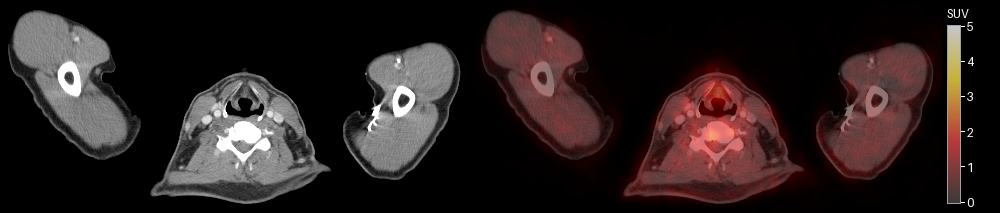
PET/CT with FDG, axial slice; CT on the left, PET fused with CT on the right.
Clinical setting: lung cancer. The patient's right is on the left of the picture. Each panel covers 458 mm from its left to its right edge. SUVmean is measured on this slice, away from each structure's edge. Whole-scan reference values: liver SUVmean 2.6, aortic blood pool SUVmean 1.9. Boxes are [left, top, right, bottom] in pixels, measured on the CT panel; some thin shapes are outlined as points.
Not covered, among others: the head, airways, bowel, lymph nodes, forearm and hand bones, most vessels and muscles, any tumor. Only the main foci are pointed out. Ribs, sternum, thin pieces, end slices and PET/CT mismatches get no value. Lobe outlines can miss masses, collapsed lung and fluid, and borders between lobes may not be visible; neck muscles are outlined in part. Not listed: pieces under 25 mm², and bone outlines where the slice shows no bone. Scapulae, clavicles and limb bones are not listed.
Middle of the neck.
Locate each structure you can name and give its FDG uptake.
| Structure | Location |
|---|---|
| left deep back muscles (part) | [255, 162, 262, 171] |
| right deep back muscles (part) | [218, 165, 228, 173] |
| cervical vertebrae (parts of two levels) | [234, 122, 259, 141] and outline 231,128 239,137 239,139 231,138 231,145 242,154 250,151 263,139 267,139 268,144 265,147 255,147 242,161 231,148 222,150 217,145 218,135 227,139 and [248, 131, 259, 142] |